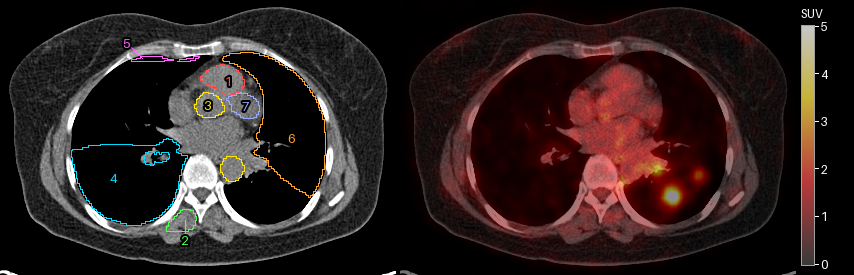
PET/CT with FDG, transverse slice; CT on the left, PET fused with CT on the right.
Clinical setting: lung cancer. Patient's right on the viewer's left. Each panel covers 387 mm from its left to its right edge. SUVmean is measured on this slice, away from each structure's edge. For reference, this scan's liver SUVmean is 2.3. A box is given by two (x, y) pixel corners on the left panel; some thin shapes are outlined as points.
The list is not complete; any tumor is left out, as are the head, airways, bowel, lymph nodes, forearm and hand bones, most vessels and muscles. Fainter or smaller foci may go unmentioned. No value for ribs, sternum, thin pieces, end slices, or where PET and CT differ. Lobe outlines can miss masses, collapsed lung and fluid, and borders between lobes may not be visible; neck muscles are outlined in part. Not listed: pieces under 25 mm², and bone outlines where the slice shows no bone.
Thoracic level.
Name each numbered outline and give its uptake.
1: right ventricle, SUVmean about 1.4, below the liver
2: right deep back muscles, SUVmean about 0.8
3: aorta, SUVmean about 1.7, below the liver
4: right lower lobe, SUVmean about 0.4, well below the liver
5: right upper lobe
6: left upper lobe, SUVmean about 0.5, well below the liver
7: myocardium, SUVmean about 1.1, below the liver
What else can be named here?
Left lower lobe: (225, 167)-(310, 223); SUVmean about 0.7 away from the focus, well below the liver
Right middle lobe: (72, 56)-(207, 148); SUVmean about 0.3, well below the liver
Left atrium: (180, 116)-(239, 152); SUVmean about 1.6, below the liver
Right atrium: (166, 87)-(192, 123); SUVmean about 1.4, below the liver
Left ventricle: (225, 101)-(230, 111)
Left deep back muscles: (205, 209)-(238, 234); SUVmean about 0.8
Left scapula: (330, 193)-(342, 204)
Sternum: (179, 44)-(214, 56)
Vertebrae (parts of two levels): (185, 155)-(216, 188) and (186, 193)-(196, 200) and (206, 193)-(216, 201) and (186, 201)-(215, 220)
Right ribs: (105, 56)-(127, 74) and (68, 107)-(78, 131) and (66, 159)-(75, 189) and (153, 184)-(185, 225) and (86, 205)-(118, 231)
Left ribs: (266, 52)-(293, 69) and (319, 98)-(329, 121) and (325, 149)-(332, 174) and outline (220, 184) (222, 184) (223, 194) (232, 209) (256, 227) (241, 223) (227, 213) (217, 194) (217, 188) and (297, 192)-(318, 221)
Focal uptake in the left lower lobe, at (264, 187)-(279, 204): peak over SUV 5, where the scale ends. There is a focus of increased uptake in the chest, left of the midline, next to the left lower lobe (peak SUV 3.8 in this picture), at (253, 165)-(261, 173).